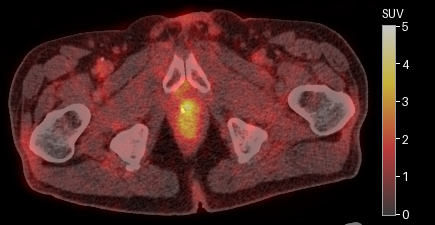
FDG PET/CT, axial slice; fused image.
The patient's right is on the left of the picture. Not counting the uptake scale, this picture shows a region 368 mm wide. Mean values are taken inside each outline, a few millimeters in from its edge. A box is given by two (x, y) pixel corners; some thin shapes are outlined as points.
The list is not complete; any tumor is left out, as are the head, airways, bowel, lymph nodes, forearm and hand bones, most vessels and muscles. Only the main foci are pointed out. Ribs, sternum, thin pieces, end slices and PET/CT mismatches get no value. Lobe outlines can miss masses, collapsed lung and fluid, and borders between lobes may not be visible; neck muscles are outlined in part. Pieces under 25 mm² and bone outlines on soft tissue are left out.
Pelvic level.
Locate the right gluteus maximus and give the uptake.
At (40, 163)-(175, 195); SUVmean 0.6.
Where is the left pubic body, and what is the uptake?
At (186, 53)-(210, 94); SUVmean 1.1.
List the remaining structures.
Left iliopsoas: (280, 63)-(305, 82); SUVmean 0.9
Left gluteus maximus: (213, 141)-(345, 192); SUVmean 0.6
Right iliopsoas: (62, 73)-(90, 97); SUVmean 0.9
Right femur: (29, 103)-(90, 162); SUVmean 0.5
Right ischium: (111, 124)-(147, 169); SUVmean 0.8
Left femur: (288, 84)-(354, 134); SUVmean 0.5
Right pubic body: (163, 55)-(184, 92); SUVmean 1.1
Left ischium: (228, 118)-(267, 162); SUVmean 0.8